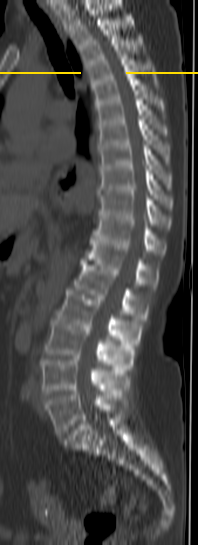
Sagittal CT along the spine; the yellow line, broken over the vertebra, marks the level of the next picture.
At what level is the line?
The line runs through the body of T4.
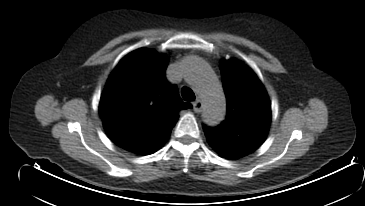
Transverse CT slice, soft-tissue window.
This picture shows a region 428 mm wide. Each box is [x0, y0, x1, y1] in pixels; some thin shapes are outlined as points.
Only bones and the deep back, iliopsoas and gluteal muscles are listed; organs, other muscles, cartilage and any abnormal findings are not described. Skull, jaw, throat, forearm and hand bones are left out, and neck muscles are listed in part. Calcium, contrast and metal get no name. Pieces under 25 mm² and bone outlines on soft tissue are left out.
| Structure | Location |
|---|---|
| T4 | [175, 114, 198, 137] and [173, 145, 197, 163] |
| part of T5 | [198, 152, 207, 162] and [163, 152, 171, 159] and [191, 143, 198, 147] and [174, 142, 180, 146] |
| left rib 2 | [239, 53, 262, 80] |
| left rib 3 | [272, 100, 277, 119] |
| left rib 4 | [258, 137, 272, 154] |
| left rib 5 | outline 199,138 209,151 231,163 231,165 228,167 211,161 201,147 |
| right rib 2 | [113, 40, 146, 65] |
| right rib 3 | [93, 90, 99, 110] |
| right rib 4 | [98, 131, 112, 149] |
| right rib 5 | outline 173,137 173,142 161,158 146,162 138,162 136,160 161,150 |
| sternum | [163, 33, 212, 50] |
| left scapula | outline 294,130 300,131 300,138 292,139 280,157 268,164 259,166 250,176 239,174 240,172 249,171 281,154 |
| right scapula | outline 73,122 79,124 83,139 91,149 115,166 128,169 130,173 126,175 110,173 107,163 84,145 76,131 69,130 68,125 |
| left paraspinal muscles | [189, 154, 209, 171] |
| right paraspinal muscles | [160, 152, 182, 170] |